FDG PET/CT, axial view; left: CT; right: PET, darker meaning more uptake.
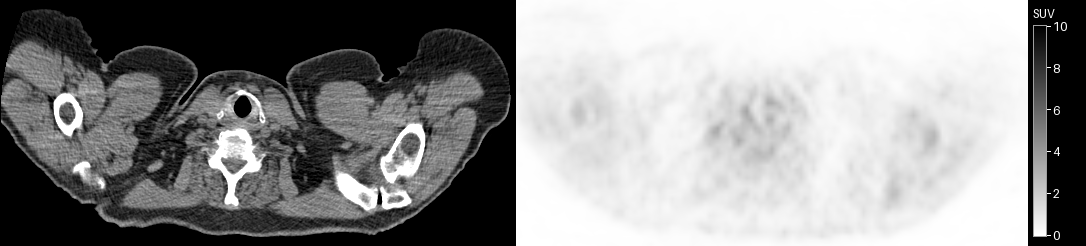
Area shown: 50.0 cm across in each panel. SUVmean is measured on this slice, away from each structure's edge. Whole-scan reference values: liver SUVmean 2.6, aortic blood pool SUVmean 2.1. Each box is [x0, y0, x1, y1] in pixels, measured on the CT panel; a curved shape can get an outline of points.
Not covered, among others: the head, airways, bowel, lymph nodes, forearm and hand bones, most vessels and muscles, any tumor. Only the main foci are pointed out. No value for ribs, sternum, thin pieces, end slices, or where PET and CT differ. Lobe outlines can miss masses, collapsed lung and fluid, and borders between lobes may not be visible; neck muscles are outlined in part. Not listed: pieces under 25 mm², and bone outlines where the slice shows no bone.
Middle of the neck.
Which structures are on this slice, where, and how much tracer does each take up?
| Structure | Location | Uptake |
|---|---|---|
| left paraspinal muscles (part) | [238, 173, 271, 203] | mean SUV 1.0 |
| right paraspinal muscles (part) | [192, 170, 222, 198] | mean SUV 1.2 |
| left clavicle | [335, 172, 377, 209] | mean SUV 1.0 |
| right clavicle | [96, 178, 104, 187] | - |
| left humerus | [380, 122, 424, 184] | mean SUV 1.6 |
| right humerus | [54, 93, 82, 137] | mean SUV 1.7 |
| left scapula | [380, 182, 410, 209] | mean SUV 1.1 |
| right scapula | [73, 162, 88, 179] | - |
| cervical vertebrae (parts of two levels) | [228, 130, 245, 137] and outline 221,132 231,135 227,136 229,142 239,141 247,133 254,157 261,153 265,155 259,168 244,172 234,184 236,205 224,201 229,191 228,179 219,168 209,164 209,155 203,149 216,152 220,148 217,141 | mean SUV 2.1 |